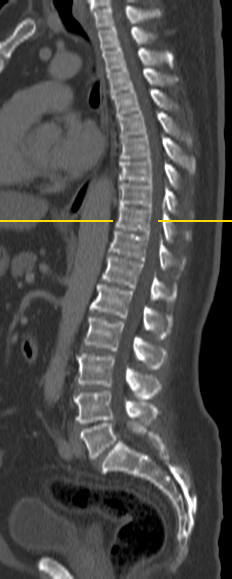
The yellow line on this side view shows where the following axial slice lies.
The line crosses the T10 vertebral body.
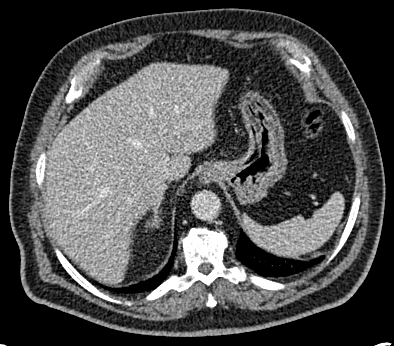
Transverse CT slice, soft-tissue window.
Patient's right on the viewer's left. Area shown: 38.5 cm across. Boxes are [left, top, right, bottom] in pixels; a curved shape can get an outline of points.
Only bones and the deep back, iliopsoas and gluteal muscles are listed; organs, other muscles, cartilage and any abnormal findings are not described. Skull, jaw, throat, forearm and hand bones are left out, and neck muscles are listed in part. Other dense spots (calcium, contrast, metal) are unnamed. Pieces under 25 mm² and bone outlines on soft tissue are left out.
Anatomy:
- Part of T9: [208, 297, 215, 305]
- T10: [175, 228, 240, 290]
- Left rib 8: [342, 111, 353, 139]
- Left rib 9: [330, 196, 360, 259]
- Left rib 10: [249, 276, 284, 288] and [235, 267, 246, 279]
- Right rib 8: [36, 152, 44, 182]
- Right rib 9: outline 56,249 96,291 115,301 102,298 83,287 63,267
- Right rib 10: [147, 276, 176, 299]
- Left paraspinal muscles: [214, 280, 264, 305]
- Right paraspinal muscles: [151, 285, 204, 315]